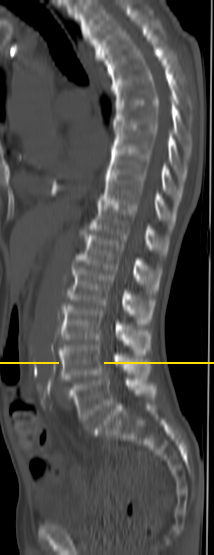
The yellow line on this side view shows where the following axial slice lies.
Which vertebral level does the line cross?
The line crosses the L4 vertebral body.
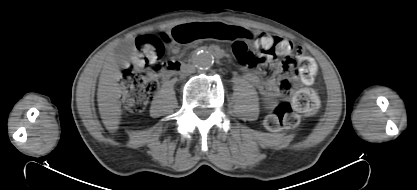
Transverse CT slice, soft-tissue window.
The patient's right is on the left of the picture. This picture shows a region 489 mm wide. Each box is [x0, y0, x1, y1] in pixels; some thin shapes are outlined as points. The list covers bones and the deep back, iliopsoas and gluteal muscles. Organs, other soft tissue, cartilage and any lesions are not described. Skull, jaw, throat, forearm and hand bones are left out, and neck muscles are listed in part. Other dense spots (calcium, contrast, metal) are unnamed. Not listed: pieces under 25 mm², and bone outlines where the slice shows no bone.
[{"structure": "L4 vertebra", "location": "[164, 75, 227, 150]"}, {"structure": "left deep back muscles", "location": "[209, 129, 260, 167]"}, {"structure": "right deep back muscles", "location": "[149, 128, 198, 168]"}, {"structure": "left psoas", "location": "[233, 78, 257, 119]"}, {"structure": "right psoas", "location": "[151, 80, 176, 115]"}]